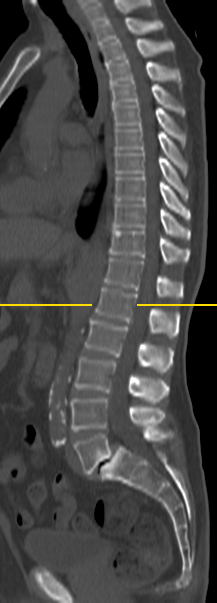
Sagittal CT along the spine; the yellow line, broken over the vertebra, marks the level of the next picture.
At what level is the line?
The line runs through the body of L1.
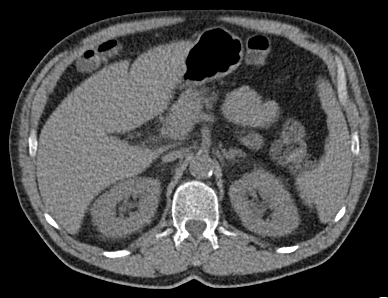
CT, axial slice, soft-tissue window.
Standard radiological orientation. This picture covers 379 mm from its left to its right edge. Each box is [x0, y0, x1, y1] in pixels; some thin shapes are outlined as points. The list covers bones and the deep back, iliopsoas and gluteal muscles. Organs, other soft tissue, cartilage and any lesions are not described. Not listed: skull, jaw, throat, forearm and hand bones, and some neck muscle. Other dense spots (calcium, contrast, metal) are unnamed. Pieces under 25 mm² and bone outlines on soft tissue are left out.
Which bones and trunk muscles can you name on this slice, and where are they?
L1 vertebra: [173, 181, 218, 248]. Left 10th rib at [351, 132, 358, 152]. Left 11th rib: [336, 207, 344, 220]. Left 12th rib: [278, 246, 297, 251]. Right 10th rib: [28, 139, 36, 152]. The right 11th rib is at [45, 213, 56, 226]. Right 12th rib: [104, 250, 128, 255]. The left deep back muscles are at [202, 238, 273, 272]. Right deep back muscles at [119, 241, 190, 272].